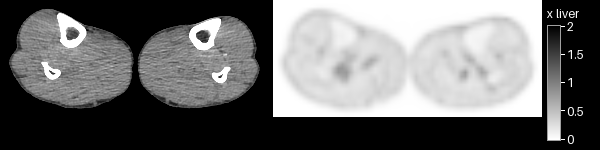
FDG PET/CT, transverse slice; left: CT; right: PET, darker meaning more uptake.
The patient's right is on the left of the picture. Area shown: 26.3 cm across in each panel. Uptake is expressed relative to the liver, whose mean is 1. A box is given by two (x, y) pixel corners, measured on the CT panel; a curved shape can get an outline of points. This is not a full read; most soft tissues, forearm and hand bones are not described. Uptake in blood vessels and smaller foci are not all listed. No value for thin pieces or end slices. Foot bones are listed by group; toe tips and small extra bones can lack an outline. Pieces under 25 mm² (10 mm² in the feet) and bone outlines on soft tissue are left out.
Lower legs.
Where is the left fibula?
At (212, 67)-(229, 82).
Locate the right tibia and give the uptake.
At (57, 13)-(86, 48); mean uptake 0.1 times the liver's.
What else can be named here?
Right fibula: (42, 61)-(60, 79)
Left tibia: (189, 18)-(220, 50); mean uptake 0.1 times the liver's